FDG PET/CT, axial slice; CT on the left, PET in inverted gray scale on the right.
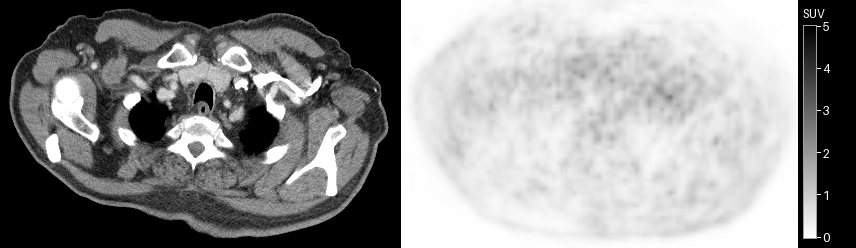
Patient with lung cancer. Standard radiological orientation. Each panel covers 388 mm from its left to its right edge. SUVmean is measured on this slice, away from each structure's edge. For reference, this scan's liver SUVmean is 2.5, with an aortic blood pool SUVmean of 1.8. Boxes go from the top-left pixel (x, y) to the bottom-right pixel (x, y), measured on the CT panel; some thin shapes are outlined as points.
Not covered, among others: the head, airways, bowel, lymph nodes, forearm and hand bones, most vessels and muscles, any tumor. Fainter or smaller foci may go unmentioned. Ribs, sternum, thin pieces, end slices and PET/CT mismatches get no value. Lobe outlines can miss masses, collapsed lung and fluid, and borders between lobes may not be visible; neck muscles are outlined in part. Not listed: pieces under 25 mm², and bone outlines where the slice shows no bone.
Level of the thoracic inlet.
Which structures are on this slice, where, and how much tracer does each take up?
Upper lobe of the left lung at (241, 110) to (277, 153). The upper lobe of the right lung is at (130, 101) to (166, 140). The left lobe of the thyroid is at (206, 62) to (231, 91), mean SUV 1.1, below the liver. Right lobe of the thyroid (179, 62) to (205, 85): mean SUV 1.1, below the liver. Left paraspinal muscles (198, 161) to (232, 191): mean SUV 0.5. The right paraspinal muscles are at (153, 155) to (188, 185), mean SUV 0.6. Left clavicle, (221, 46) to (251, 71), mean SUV 0.9. Right clavicle (157, 44) to (195, 67): mean SUV 1.2. Right humerus at (54, 77) to (82, 105). Left scapula, outline (337, 125) (345, 129) (345, 134) (333, 148) (335, 193) (326, 193) (327, 175) (317, 167) (286, 184) (295, 171) (314, 158) (327, 130), mean SUV 0.8. Right scapula (51, 96) to (98, 140) and (45, 134) to (60, 161): mean SUV 0.7. Vertebrae (parts of two levels): (183, 115) to (217, 131) and outline (184, 132) (193, 137) (212, 138) (212, 145) (226, 156) (199, 160) (193, 168) (182, 154) (167, 149) (180, 140). Right ribs at (124, 93) to (140, 108) and (168, 126) to (180, 136) and (119, 129) to (134, 145). Left ribs at (266, 97) to (283, 119) and (216, 130) to (231, 147) and (264, 146) to (286, 163).